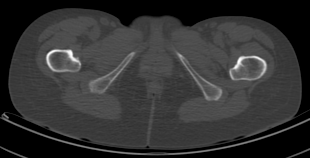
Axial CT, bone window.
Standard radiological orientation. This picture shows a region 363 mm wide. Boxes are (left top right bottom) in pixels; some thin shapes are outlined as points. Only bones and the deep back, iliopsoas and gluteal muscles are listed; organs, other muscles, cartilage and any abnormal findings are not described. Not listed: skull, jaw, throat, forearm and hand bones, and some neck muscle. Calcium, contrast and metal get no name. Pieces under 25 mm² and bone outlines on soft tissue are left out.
Pelvic level.
Left inferior pubic (ischiopubic) ramus and ischium: outline 173,50 181,54 202,78 221,89 217,100 205,98. The right inferior pubic (ischiopubic) ramus and ischium are at outline 132,52 135,52 132,58 102,93 89,90 88,84 91,80 112,71. Left femur at (230 55 267 80). Right femur at (45 48 80 72). Left gluteus maximus at (180 92 247 122). The right gluteus maximus is at (62 88 120 117). The left iliopsoas is at (231 50 239 57).